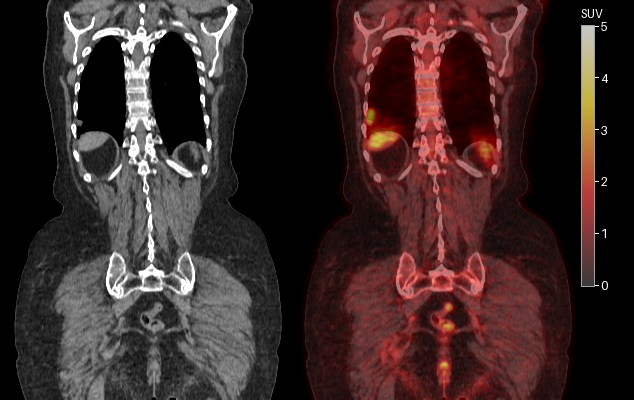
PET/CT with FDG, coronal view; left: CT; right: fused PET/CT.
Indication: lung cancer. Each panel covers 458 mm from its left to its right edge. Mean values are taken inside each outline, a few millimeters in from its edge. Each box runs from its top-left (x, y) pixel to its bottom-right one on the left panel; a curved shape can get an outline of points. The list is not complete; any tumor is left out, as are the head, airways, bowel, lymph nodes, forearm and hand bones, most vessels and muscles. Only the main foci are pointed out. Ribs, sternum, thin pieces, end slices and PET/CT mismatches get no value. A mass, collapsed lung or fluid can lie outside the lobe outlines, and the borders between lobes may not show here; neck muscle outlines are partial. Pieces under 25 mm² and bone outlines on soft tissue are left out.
The plane lies in the back part of the trunk.
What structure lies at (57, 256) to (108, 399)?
Right gluteus maximus, SUVmean about 0.7.
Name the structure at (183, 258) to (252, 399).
Left gluteus maximus, SUVmean about 0.7.
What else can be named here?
Left lower lobe: (151, 33) to (204, 152); SUVmean about 0.6
Left ilium: (177, 253) to (194, 294); SUVmean about 1.2
Left deep back muscles: (150, 165) to (196, 266) and (144, 4) to (163, 31); SUVmean about 0.8
Right scapula: outline (65, 12) (76, 30) (83, 30) (91, 24) (92, 19) (93, 21) (90, 29) (78, 35) (75, 62) (73, 62) (75, 39) (65, 22); SUVmean about 1.1
Liver: (78, 132) to (108, 150); SUVmean about 3.0
Right ilium: (106, 253) to (124, 297); SUVmean about 1.3
Sacrum: (118, 265) to (184, 297); SUVmean about 1.3
Right lower lobe: (77, 39) to (124, 145); SUVmean about 0.7 outside the focus
Left scapula: outline (229, 5) (235, 7) (234, 15) (220, 35) (217, 44) (217, 57) (213, 65) (212, 74) (209, 74) (216, 55) (216, 40) (213, 36) (203, 32) (201, 25) (208, 33) (218, 32) (227, 17) (227, 7); SUVmean about 0.8
Left ribs: (174, 23) to (180, 25) and (156, 30) to (164, 38) and (186, 33) to (196, 43) and (149, 44) to (154, 52) and (192, 47) to (200, 55) and (145, 54) to (149, 66) and (197, 61) to (203, 71) and (199, 77) to (204, 87) and (200, 95) to (204, 106) and (205, 116) to (208, 127) and (150, 118) to (154, 125) and (155, 137) to (160, 143) and (207, 140) to (210, 150) and outline (167, 160) (173, 161) (179, 167) (189, 172) (191, 174) (190, 176) (183, 176) (182, 174) (178, 173) (173, 167) (169, 166) and (202, 165) to (206, 173)
Spleen: (189, 142) to (200, 162)
Right ribs: (92, 28) to (122, 39) and (121, 42) to (125, 50) and (82, 47) to (89, 57) and (124, 56) to (127, 66) and (77, 65) to (81, 74) and (75, 82) to (78, 94) and (73, 102) to (76, 115) and (125, 121) to (129, 127) and (71, 125) to (75, 136) and (123, 139) to (128, 146) and (73, 151) to (77, 160) and (110, 167) to (119, 178) and (84, 174) to (89, 181)
Vertebrae (parts of 17 levels): (139, 4) to (143, 11) and (140, 18) to (143, 25) and (158, 21) to (160, 24) and (136, 28) to (145, 36) and (123, 30) to (155, 45) and (142, 44) to (147, 53) and (127, 46) to (133, 53) and (126, 61) to (145, 74) and (126, 75) to (146, 88) and (126, 91) to (147, 104) and (128, 105) to (149, 118) and (143, 119) to (149, 131) and (130, 121) to (136, 131) and (145, 133) to (152, 150) and (129, 135) to (138, 155) and (150, 149) to (157, 162) and (129, 156) to (135, 164) and (137, 160) to (149, 174) and (153, 170) to (155, 173) and (143, 177) to (147, 192) and (146, 198) to (149, 211) and (147, 214) to (151, 231) and (148, 235) to (153, 250) and (147, 251) to (153, 260); SUVmean about 1.8
Right deep back muscles: (98, 168) to (146, 267) and (120, 5) to (138, 32); SUVmean about 0.8
Right upper lobe: (100, 35) to (111, 41)
Focal uptake in the right lower lobe, at (79, 112) to (80, 117): peak SUV 4.2 in this picture.